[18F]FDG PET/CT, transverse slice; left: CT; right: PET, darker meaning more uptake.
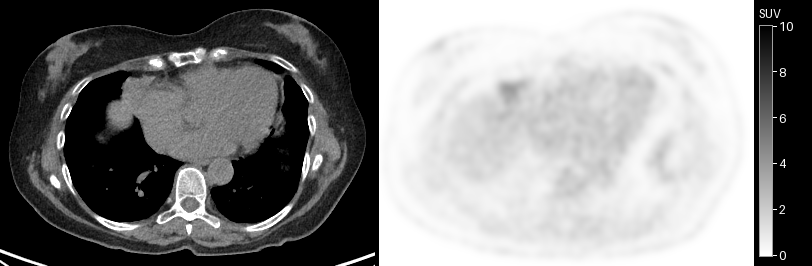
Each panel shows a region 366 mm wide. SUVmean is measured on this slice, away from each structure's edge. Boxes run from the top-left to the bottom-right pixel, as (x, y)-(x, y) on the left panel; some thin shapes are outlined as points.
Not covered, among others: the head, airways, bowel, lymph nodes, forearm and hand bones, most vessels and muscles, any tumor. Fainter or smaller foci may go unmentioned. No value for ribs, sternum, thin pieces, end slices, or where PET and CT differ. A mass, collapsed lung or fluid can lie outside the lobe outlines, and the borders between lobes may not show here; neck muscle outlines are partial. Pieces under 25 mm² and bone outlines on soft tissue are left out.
Level of the lung bases and upper abdomen.
The liver is at (109, 100)-(132, 125). Left lower lobe at (212, 135)-(308, 222). The right lower lobe is at (64, 103)-(180, 221). Right middle lobe: (75, 71)-(128, 105). Left upper lobe (281, 77)-(308, 137) and (258, 60)-(280, 71): SUVmean 0.5. Myocardium, outline (244, 67) (257, 67) (268, 72) (275, 80) (277, 98) (271, 121) (260, 139) (249, 147) (235, 149) (233, 146) (252, 133) (263, 115) (269, 94) (266, 81) (256, 74) (244, 74) (230, 85) (218, 105) (203, 105) (203, 101) (229, 75), SUVmean 1.5. The left atrium is at (172, 126)-(232, 157), SUVmean 1.9. Right atrium (135, 86)-(181, 148): SUVmean 1.9. The left ventricle is at (198, 74)-(268, 145), SUVmean 1.9. Right ventricle (167, 66)-(235, 103): SUVmean 1.8. The aorta is at (207, 158)-(234, 185), SUVmean 2.0. The left deep back muscles are at (193, 222)-(232, 241), SUVmean 1.4. The right deep back muscles are at (144, 219)-(184, 237), SUVmean 1.2. Left scapula at (312, 156)-(321, 169). Right scapula: (51, 176)-(59, 187). The sternum is at (171, 52)-(200, 65). The vertebrae (parts of two levels) are at outline (189, 168) (198, 171) (203, 178) (203, 207) (218, 220) (216, 227) (199, 217) (187, 219) (177, 215) (165, 222) (157, 220) (174, 205) (178, 176) and (186, 224)-(191, 232), SUVmean 1.8. Right ribs: (72, 79)-(87, 94) and (61, 105)-(69, 120) and (58, 133)-(63, 149) and (63, 166)-(74, 194) and (98, 218)-(139, 230). Left ribs: (276, 58)-(296, 71) and (302, 87)-(312, 102) and (308, 117)-(315, 135) and (302, 155)-(309, 179) and (244, 208)-(288, 231).